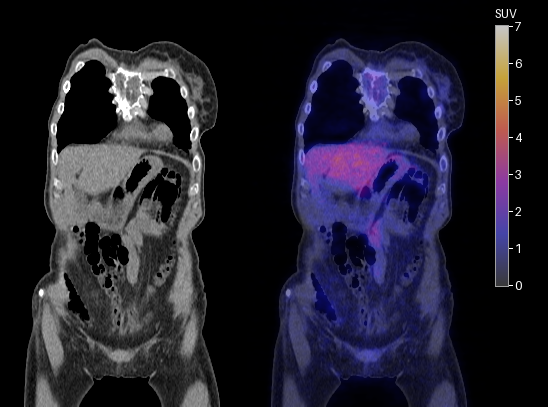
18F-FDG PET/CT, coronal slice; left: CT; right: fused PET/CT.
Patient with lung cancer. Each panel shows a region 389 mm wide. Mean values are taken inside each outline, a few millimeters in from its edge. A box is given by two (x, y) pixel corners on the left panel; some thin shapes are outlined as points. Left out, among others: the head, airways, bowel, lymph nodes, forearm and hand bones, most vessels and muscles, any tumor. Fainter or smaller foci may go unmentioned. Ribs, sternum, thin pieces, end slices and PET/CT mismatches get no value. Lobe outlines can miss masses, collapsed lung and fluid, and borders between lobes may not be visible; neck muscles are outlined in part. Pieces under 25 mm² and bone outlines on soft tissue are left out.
The plane lies in the front part of the trunk.
| Structure | Location | Uptake |
|---|---|---|
| gallbladder | (76, 189)-(85, 209) | - |
| liver | (57, 146)-(143, 224) | SUVmean 2.4 |
| left lower lobe | (176, 143)-(180, 147) | - |
| right lower lobe | (57, 143)-(65, 151) | - |
| right middle lobe | (57, 94)-(115, 143) | SUVmean 0.4, well below the liver |
| left upper lobe | (147, 77)-(190, 147) | SUVmean 0.4, well below the liver |
| right upper lobe | (68, 60)-(114, 106) | SUVmean 0.3, well below the liver |
| stomach | outline (143, 156) (157, 156) (160, 158) (162, 161) (160, 170) (136, 193) (125, 214) (122, 226) (117, 230) (106, 228) (102, 220) (104, 214) (118, 205) (118, 197) (123, 194) (121, 186) (126, 174) (137, 159) | SUVmean 1.3, below the liver |
| myocardium | (158, 124)-(173, 140) | - |
| right ventricle | (121, 122)-(161, 142) | - |
| right iliopsoas | (49, 317)-(59, 333) | - |
| right ilium | (39, 289)-(42, 295) | - |
| sternum | (112, 68)-(141, 119) | - |
| right ribs | (76, 62)-(82, 70) and (63, 81)-(69, 93) and (57, 103)-(62, 113) and (51, 124)-(55, 134) and (52, 150)-(56, 162) and (54, 178)-(56, 185) | - |
| left ribs | (164, 69)-(175, 78) and (181, 88)-(186, 97) and (188, 107)-(193, 117) and (190, 128)-(197, 140) and (193, 156)-(199, 168) and (191, 182)-(197, 192) | - |